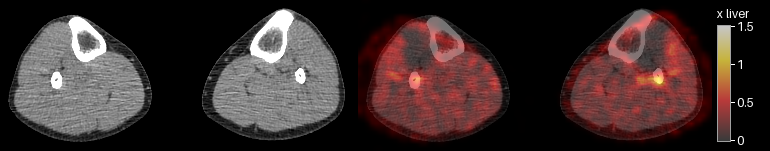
[18F]FDG PET/CT, transverse slice; left: CT; right: fused PET/CT.
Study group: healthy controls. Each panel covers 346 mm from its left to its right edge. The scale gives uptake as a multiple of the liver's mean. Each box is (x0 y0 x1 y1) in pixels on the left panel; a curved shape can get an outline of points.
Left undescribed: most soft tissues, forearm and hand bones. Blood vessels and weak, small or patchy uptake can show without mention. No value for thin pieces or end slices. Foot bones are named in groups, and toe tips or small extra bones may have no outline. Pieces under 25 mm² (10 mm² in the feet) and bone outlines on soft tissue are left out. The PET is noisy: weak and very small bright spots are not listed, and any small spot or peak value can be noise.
Lower legs.
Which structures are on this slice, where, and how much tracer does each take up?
The left fibula is at (295 68 304 83). Right fibula at (51 71 61 88). The left tibia is at (250 9 292 63), about 0.2 x liver. Right tibia, (69 16 105 62), about 0.3 x liver.